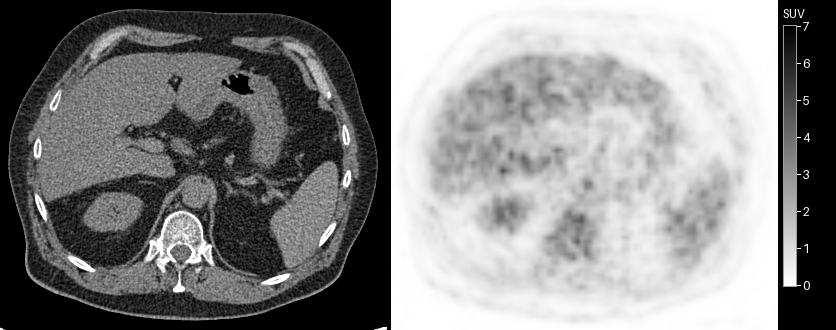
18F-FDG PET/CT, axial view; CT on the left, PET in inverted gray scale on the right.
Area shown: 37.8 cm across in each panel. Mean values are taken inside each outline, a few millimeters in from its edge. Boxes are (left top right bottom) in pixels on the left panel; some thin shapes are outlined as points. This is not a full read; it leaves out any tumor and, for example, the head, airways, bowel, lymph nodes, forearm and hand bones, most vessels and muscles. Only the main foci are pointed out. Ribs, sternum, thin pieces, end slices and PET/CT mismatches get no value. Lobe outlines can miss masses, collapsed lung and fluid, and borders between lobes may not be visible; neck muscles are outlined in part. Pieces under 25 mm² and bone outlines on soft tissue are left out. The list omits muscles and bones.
The slice passes through the abdomen.
Left adrenal gland: (223 181 249 195). Right adrenal gland: (141 181 154 183). Right kidney, (84 192 142 231), SUVmean 2.7. The liver is at (39 52 240 200), SUVmean 2.5. The spleen is at (270 161 337 266), SUVmean 2.3. Stomach (183 69 286 166): SUVmean 2.0. The aorta is at (183 181 208 206), SUVmean 2.1. The inferior vena cava is at (144 163 174 177), SUVmean 1.8. Portal and splenic vein (118 136 165 152) and (270 189 283 197): SUVmean 1.8.